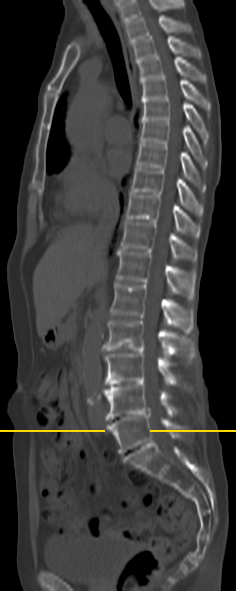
The yellow line on this side view shows where the following axial slice lies.
The line runs through the body of L5.
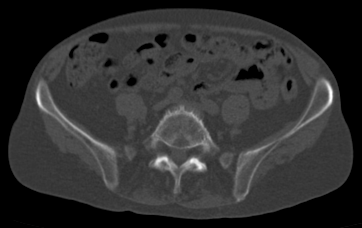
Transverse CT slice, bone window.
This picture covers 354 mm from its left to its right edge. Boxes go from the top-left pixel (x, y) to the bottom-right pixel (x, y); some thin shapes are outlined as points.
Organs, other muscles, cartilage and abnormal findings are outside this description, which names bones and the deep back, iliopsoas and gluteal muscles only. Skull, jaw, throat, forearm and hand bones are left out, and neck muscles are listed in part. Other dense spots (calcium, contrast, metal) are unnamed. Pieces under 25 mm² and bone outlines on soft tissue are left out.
[{"structure": "L5", "location": "(143, 108) to (217, 154) and outline (161, 157) (167, 157) (175, 166) (194, 158) (199, 161) (203, 171) (184, 171) (179, 178) (179, 191) (174, 193) (175, 181) (171, 172) (152, 167) (155, 160)"}, {"structure": "left iliac bone", "location": "outline (320, 75) (325, 75) (331, 83) (331, 104) (319, 117) (283, 140) (260, 161) (248, 193) (237, 202) (232, 192) (241, 152) (268, 145) (293, 128) (309, 107)"}, {"structure": "right iliac bone", "location": "outline (40, 78) (47, 83) (51, 101) (68, 120) (95, 140) (113, 148) (117, 171) (114, 190) (106, 187) (94, 155) (82, 141) (37, 105) (35, 86)"}, {"structure": "sacrum", "location": "(220, 152) to (233, 168) and (125, 146) to (134, 159)"}, {"structure": "left paraspinal muscles", "location": "(183, 176) to (226, 208)"}, {"structure": "right paraspinal muscles", "location": "(123, 167) to (170, 203)"}, {"structure": "left gluteus medius", "location": "outline (325, 113) (326, 125) (309, 148) (256, 179) (257, 169) (274, 149)"}, {"structure": "right gluteus medius", "location": "outline (42, 115) (50, 116) (89, 150) (95, 159) (95, 171) (54, 142) (43, 128)"}, {"structure": "left psoas muscle", "location": "(222, 95) to (249, 125)"}, {"structure": "right psoas muscle", "location": "(116, 93) to (146, 122)"}]